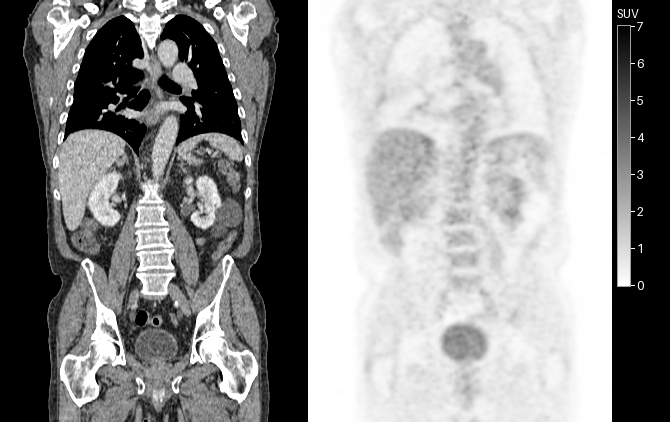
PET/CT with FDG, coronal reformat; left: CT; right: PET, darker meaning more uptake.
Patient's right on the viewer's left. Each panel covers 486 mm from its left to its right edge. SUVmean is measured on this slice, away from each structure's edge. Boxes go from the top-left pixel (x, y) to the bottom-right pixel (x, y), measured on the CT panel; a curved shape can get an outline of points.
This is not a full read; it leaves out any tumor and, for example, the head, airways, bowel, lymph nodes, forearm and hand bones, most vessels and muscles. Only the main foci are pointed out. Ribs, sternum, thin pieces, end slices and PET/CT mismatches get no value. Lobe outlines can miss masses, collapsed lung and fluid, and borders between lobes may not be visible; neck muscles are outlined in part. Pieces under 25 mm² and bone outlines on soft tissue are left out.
The plane lies in the middle of the trunk.
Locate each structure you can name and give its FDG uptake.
Structures:
Left adrenal gland: (178, 163) to (185, 172)
Right adrenal gland: (116, 154) to (128, 168)
Urinary bladder: (136, 330) to (176, 359); peak SUV 3.7 in this picture
Left kidney: (190, 176) to (220, 228) and (184, 178) to (192, 185); SUVmean 1.9
Right kidney: (89, 173) to (120, 226); SUVmean 1.9
Liver: (57, 129) to (124, 230); SUVmean 2.1
Left lower lobe: (176, 99) to (242, 143); SUVmean 0.6
Right lower lobe: outline (123, 88) (126, 88) (126, 91) (124, 93) (116, 91) (116, 102) (109, 102) (106, 105) (106, 110) (118, 116) (124, 116) (129, 120) (134, 120) (137, 124) (144, 126) (144, 134) (138, 146) (138, 155) (124, 138) (121, 138) (111, 130) (104, 130) (103, 128) (80, 128) (70, 132) (64, 138) (67, 116) (73, 103) (82, 103) (83, 101) (97, 103) (113, 90) (122, 90) and (128, 92) to (148, 110); SUVmean 0.6
Right middle lobe: (90, 99) to (99, 102)
Left upper lobe: (160, 15) to (236, 110); SUVmean 0.4
Right upper lobe: (79, 17) to (142, 89) and (74, 90) to (94, 102); SUVmean 0.4
Spleen: (178, 133) to (242, 162); SUVmean 1.7
Aorta: (151, 116) to (177, 179) and (157, 41) to (177, 67); SUVmean 1.9
Left iliac vein: (167, 281) to (189, 316); SUVmean 1.4
Right iliac vein: (128, 289) to (138, 305)
Portal and splenic vein: (207, 152) to (210, 155)
Pulmonary artery: (172, 64) to (193, 85); SUVmean 1.8
Left gluteus medius: (228, 266) to (257, 344); SUVmean 0.6
Right gluteus medius: (57, 268) to (87, 357); SUVmean 0.7
Left gluteus minimus: (219, 294) to (240, 348); SUVmean 0.7
Right gluteus minimus: outline (88, 298) (91, 298) (95, 311) (91, 335) (77, 352) (70, 353) (83, 331); SUVmean 0.8
Left iliopsoas: outline (167, 206) (171, 206) (173, 213) (189, 236) (194, 249) (197, 268) (194, 290) (196, 291) (200, 288) (200, 285) (214, 268) (219, 266) (221, 270) (219, 284) (209, 303) (201, 310) (194, 310) (191, 307) (186, 283) (179, 273) (175, 244) (170, 233) (170, 221) (165, 213); SUVmean 1.0
Right iliopsoas: (93, 212) to (135, 310); SUVmean 0.7
Left ilium and acetabulum: outline (225, 255) (232, 257) (232, 265) (230, 266) (229, 277) (225, 279) (218, 304) (218, 325) (223, 335) (222, 338) (210, 338) (200, 346) (198, 344) (195, 350) (197, 355) (200, 356) (200, 361) (191, 363) (190, 356) (198, 313) (207, 307) (219, 290) (223, 278) (223, 259); SUVmean 0.8
Left inferior pubic (ischiopubic) ramus: (172, 375) to (180, 393)
Right ilium and acetabulum: outline (83, 259) (89, 259) (92, 266) (94, 288) (101, 301) (114, 315) (117, 335) (120, 338) (122, 352) (124, 353) (124, 365) (114, 363) (118, 355) (116, 350) (115, 352) (105, 342) (96, 342) (92, 338) (96, 327) (97, 313) (92, 287) (81, 265); SUVmean 0.7
Right inferior pubic (ischiopubic) ramus: (136, 377) to (144, 393)
Left clavicle: (205, 0) to (219, 7); SUVmean 0.7
Right clavicle: (85, 4) to (97, 12)
Left femur: (200, 336) to (257, 402); SUVmean 0.4
Right femur: (60, 339) to (114, 406); SUVmean 0.5
Left humerus: (233, 0) to (255, 25); SUVmean 0.4
Right humerus: (47, 6) to (69, 29); SUVmean 0.3
Left scapula: (226, 11) to (247, 44) and (214, 6) to (224, 18); SUVmean 0.9
Right scapula: outline (82, 15) (87, 15) (88, 25) (86, 27) (76, 25) (67, 44) (55, 57) (54, 28) (57, 30) (64, 28) (70, 19) (79, 19) and (52, 0) to (69, 8); SUVmean 0.8
Vertebrae (parts of 9 levels): (134, 0) to (145, 1) and (155, 0) to (160, 3) and (123, 0) to (143, 10) and (155, 0) to (176, 10) and (142, 13) to (146, 16) and (139, 17) to (160, 33) and (143, 34) to (156, 46) and (139, 186) to (161, 202) and (135, 206) to (166, 226) and (136, 229) to (171, 248) and (137, 249) to (173, 269) and (137, 274) to (174, 293); SUVmean 1.8
Right ribs: (126, 13) to (138, 22) and (86, 30) to (95, 40) and (78, 49) to (83, 59) and (73, 64) to (78, 72) and (67, 81) to (73, 89) and (65, 96) to (72, 106) and (59, 113) to (66, 123) and (57, 133) to (62, 143) and (53, 158) to (56, 168) and (54, 189) to (58, 198)
Left ribs: (162, 15) to (172, 22) and (204, 24) to (213, 33) and (217, 45) to (224, 53) and (223, 58) to (229, 67) and (228, 73) to (233, 82) and (233, 90) to (240, 98) and (238, 107) to (244, 117) and (242, 131) to (246, 142) and (245, 156) to (249, 166) and (245, 189) to (249, 196)